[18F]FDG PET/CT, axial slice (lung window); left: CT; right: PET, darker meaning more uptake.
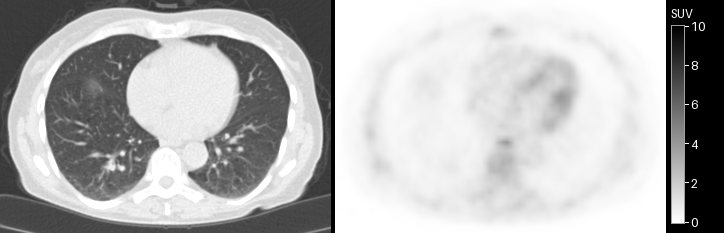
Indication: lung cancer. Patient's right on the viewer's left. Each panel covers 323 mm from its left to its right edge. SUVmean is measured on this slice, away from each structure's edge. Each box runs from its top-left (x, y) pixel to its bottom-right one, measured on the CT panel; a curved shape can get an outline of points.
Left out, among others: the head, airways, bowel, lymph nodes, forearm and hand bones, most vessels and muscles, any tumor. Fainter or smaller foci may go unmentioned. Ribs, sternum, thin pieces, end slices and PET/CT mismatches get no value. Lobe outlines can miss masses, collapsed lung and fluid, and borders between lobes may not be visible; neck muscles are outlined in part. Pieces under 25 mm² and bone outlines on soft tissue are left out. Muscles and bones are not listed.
The slice passes through the chest.
| Structure | Location | Uptake |
|---|---|---|
| left lower lobe | (188, 108) to (287, 198) | SUVmean about 0.5 |
| right lower lobe | (45, 82) to (158, 199) | SUVmean about 0.5 |
| right middle lobe | (48, 34) to (159, 101) | SUVmean about 0.5 |
| left upper lobe | (185, 36) to (289, 122) | SUVmean about 0.3 |
| myocardium | outline (216, 60) (232, 63) (238, 74) (238, 92) (227, 118) (211, 127) (207, 122) (227, 95) (225, 76) (220, 73) (198, 89) (180, 85) | SUVmean about 2.7 |
| left atrium | (156, 106) to (206, 138) | SUVmean about 1.3 |
| right atrium | (127, 66) to (167, 122) | SUVmean about 1.0 |
| left ventricle | (176, 74) to (226, 121) | SUVmean about 1.6 |
| right ventricle | (151, 46) to (216, 89) | SUVmean about 1.2 |
| aorta | (184, 142) to (207, 169) | SUVmean about 1.2 |